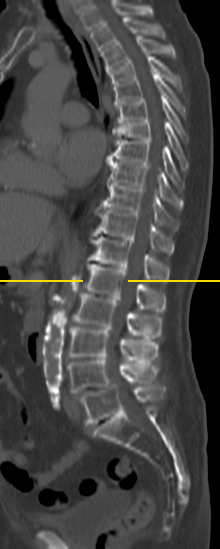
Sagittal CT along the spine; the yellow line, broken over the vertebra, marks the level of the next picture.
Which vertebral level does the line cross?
The line crosses the L1 vertebral body.
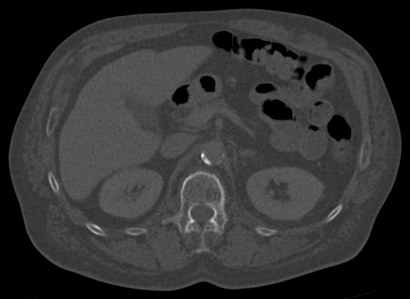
Transverse CT slice, bone window.
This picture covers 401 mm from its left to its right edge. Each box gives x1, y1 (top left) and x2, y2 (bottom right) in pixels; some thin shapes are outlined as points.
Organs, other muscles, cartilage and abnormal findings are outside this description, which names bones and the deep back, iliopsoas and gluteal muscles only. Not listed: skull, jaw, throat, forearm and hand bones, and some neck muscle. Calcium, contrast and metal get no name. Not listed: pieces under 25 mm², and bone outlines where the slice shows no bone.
| Structure | Location |
|---|---|
| part of T12 | x1=204 y1=225 x2=215 y2=231 and x1=187 y1=225 x2=197 y2=231 and x1=198 y1=242 x2=208 y2=251 |
| L1 | x1=161 y1=171 x2=228 y2=233 |
| left rib 10 | x1=360 y1=135 x2=371 y2=167 |
| left rib 11 | x1=327 y1=203 x2=342 y2=220 |
| left rib 12 | x1=256 y1=228 x2=277 y2=234 |
| right rib 9 | x1=47 y1=108 x2=55 y2=133 |
| right rib 10 | x1=49 y1=171 x2=57 y2=191 |
| right rib 11 | x1=86 y1=223 x2=105 y2=234 |
| right rib 12 | x1=124 y1=228 x2=145 y2=234 |
| left paraspinal muscles | x1=212 y1=226 x2=288 y2=265 |
| right paraspinal muscles | x1=113 y1=229 x2=192 y2=267 |
| right psoas muscle | x1=164 y1=195 x2=172 y2=207 |